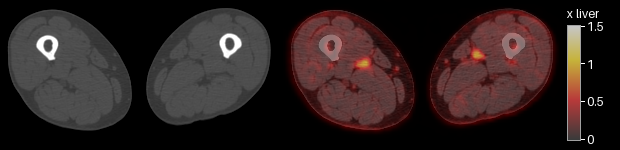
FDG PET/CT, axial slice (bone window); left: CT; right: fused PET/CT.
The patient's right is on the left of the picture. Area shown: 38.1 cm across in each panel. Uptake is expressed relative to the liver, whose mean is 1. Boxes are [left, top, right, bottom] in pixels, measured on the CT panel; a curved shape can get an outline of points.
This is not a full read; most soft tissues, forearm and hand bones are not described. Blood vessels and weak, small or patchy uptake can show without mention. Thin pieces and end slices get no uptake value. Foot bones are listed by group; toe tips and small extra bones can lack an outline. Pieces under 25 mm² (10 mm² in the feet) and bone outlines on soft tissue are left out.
Thigh level.
[{"structure": "left femur", "location": "[219, 32, 241, 58]", "uptake": "mean uptake 0.2 times the liver's"}, {"structure": "right femur", "location": "[36, 34, 58, 60]", "uptake": "mean uptake 0.2 times the liver's"}]